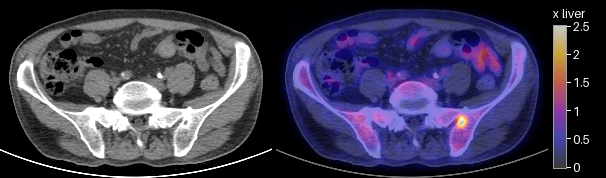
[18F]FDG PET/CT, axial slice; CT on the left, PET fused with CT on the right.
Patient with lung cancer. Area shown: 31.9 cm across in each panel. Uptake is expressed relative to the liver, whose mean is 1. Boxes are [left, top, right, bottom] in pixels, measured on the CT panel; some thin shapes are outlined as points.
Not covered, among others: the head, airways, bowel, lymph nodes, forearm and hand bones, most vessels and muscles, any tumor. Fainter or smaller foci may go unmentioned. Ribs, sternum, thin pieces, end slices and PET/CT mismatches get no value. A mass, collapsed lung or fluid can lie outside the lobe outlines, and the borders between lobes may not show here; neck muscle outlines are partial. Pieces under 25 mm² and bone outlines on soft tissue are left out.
Pelvic level.
Left iliac artery: [157, 68, 170, 78]. The right iliac artery is at [121, 70, 130, 78]. Left iliac vein at [146, 78, 164, 89]. Right iliac vein: [110, 77, 120, 86]. The left deep back muscles are at [146, 134, 170, 157], mean uptake 0.3 times the liver's. The right deep back muscles are at [107, 133, 136, 157], mean uptake 0.3 times the liver's. Left gluteus maximus [195, 129, 228, 152]: mean uptake 0.2 times the liver's. Right gluteus maximus at [60, 138, 83, 153]. Left gluteus medius, outline 253,73 257,78 256,85 239,116 203,133 205,122, mean uptake 0.3 times the liver's. The right gluteus medius is at outline 26,95 70,123 77,136 52,128 40,120 27,102, mean uptake 0.3 times the liver's. The left psoas is at [166, 64, 193, 92], mean uptake 0.3 times the liver's. Left iliacus: outline 233,67 232,82 222,95 202,106 191,104 194,99 221,89. Right psoas, [84, 70, 109, 97], mean uptake 0.4 times the liver's. Right iliacus: [56, 103, 81, 110]. The left ilium is at outline 238,43 245,44 249,50 244,80 204,118 188,151 181,156 175,155 174,133 187,110 214,103 233,83, mean uptake 1.0 times the liver's. Right ilium outline 24,61 31,63 39,90 52,104 69,112 88,109 102,140 102,157 93,154 68,119 19,86 17,72: mean uptake 0.9 times the liver's. Sacrum [125, 104, 186, 127] and [89, 108, 128, 127]: mean uptake 0.8 times the liver's. Vertebra [114, 81, 160, 105] and [119, 127, 125, 130]: mean uptake 0.9 times the liver's.